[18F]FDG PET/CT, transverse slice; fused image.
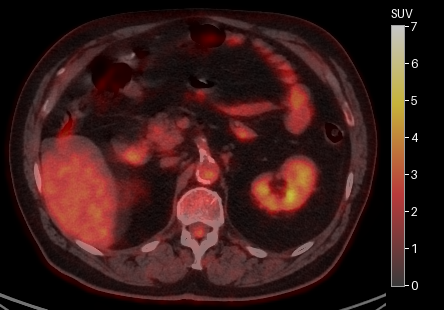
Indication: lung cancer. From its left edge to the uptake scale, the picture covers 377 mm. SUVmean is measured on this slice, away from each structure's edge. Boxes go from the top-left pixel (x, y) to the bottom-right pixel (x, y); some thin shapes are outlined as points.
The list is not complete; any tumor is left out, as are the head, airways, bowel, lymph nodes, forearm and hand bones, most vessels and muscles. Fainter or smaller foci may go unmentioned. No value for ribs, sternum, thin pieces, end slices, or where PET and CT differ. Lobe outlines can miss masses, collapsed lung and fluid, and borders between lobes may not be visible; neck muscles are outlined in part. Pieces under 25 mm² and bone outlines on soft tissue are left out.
Abdomen.
[{"structure": "left kidney", "location": "(251, 155) to (316, 210)", "uptake": "SUVmean about 3.3, above the liver"}, {"structure": "liver", "location": "(42, 135) to (119, 247)", "uptake": "SUVmean about 2.4"}, {"structure": "pancreas", "location": "(150, 112) to (183, 148)", "uptake": "SUVmean about 1.6, below the liver"}, {"structure": "aorta", "location": "(196, 160) to (218, 182)", "uptake": "SUVmean about 2.6, similar to the liver"}, {"structure": "inferior vena cava", "location": "(160, 157) to (178, 167)"}, {"structure": "left deep back muscles", "location": "(206, 246) to (277, 282)", "uptake": "SUVmean about 0.7"}, {"structure": "right deep back muscles", "location": "(116, 246) to (189, 281)", "uptake": "SUVmean about 0.8"}, {"structure": "vertebrae (parts of two levels)", "location": "(178, 188) to (222, 241) and (181, 230) to (188, 243) and (184, 238) to (213, 268)", "uptake": "SUVmean about 1.9"}, {"structure": "right ribs", "location": "(43, 104) to (47, 112) and (34, 165) to (40, 190) and (77, 241) to (101, 254) and (142, 241) to (158, 251)"}, {"structure": "left ribs", "location": "(344, 104) to (353, 125) and (346, 174) to (352, 198) and (292, 243) to (311, 255) and (247, 247) to (265, 256)"}]
Increased uptake in or close to the left kidney lies at (286, 188) to (295, 202) and (300, 173) to (305, 182); brightest of these: peak SUV 5.2 in this picture.